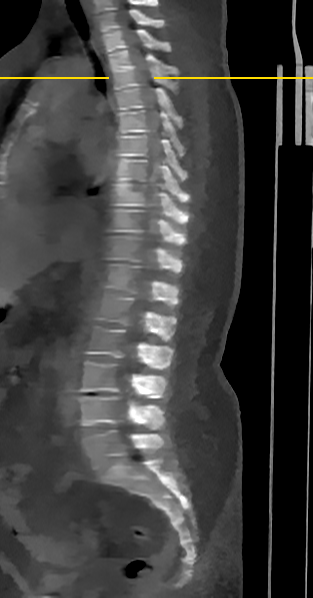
The yellow line on this side view shows where the following axial slice lies.
The line runs through the body of T4.
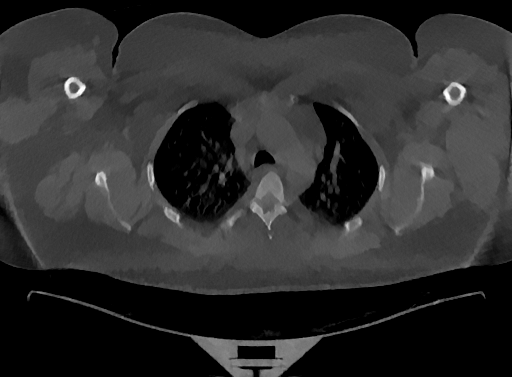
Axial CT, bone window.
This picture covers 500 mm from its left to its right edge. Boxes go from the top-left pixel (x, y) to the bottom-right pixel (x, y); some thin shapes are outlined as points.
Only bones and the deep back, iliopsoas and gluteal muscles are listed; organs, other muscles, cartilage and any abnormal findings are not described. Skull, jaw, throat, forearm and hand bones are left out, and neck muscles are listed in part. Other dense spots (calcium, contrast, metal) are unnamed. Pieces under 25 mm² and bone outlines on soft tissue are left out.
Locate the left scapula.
Outline (421, 164) (432, 165) (435, 178) (424, 190) (423, 204) (417, 215) (398, 233) (396, 227) (409, 221) (418, 207) (422, 192).
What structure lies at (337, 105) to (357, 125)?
Left 2nd rib.
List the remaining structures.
Left humerus: (445, 79) to (466, 104)
Right 4th rib: (163, 206) to (180, 225)
Right 5th rib: (215, 210) to (242, 232)
Left deep back muscles: (274, 217) to (307, 242)
Left 4th rib: (346, 217) to (362, 233)
Left 3rd rib: (378, 163) to (385, 190)
T4 vertebra: (253, 173) to (284, 201) and outline (253, 207) (264, 213) (271, 213) (276, 208) (284, 207) (286, 212) (278, 214) (272, 221) (271, 229) (269, 230) (258, 214) (252, 212)
Right 2nd rib: (178, 100) to (196, 113)
Right 3rd rib: (146, 160) to (153, 187)
Right scapula: outline (98, 171) (105, 173) (112, 209) (121, 221) (129, 225) (129, 229) (126, 229) (113, 215) (103, 191) (95, 186) (95, 176)
Right deep back muscles: (232, 217) to (263, 245)
Right humerus: (63, 75) to (83, 98)